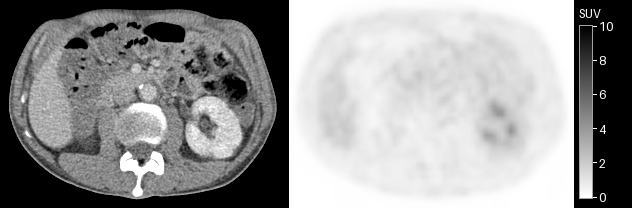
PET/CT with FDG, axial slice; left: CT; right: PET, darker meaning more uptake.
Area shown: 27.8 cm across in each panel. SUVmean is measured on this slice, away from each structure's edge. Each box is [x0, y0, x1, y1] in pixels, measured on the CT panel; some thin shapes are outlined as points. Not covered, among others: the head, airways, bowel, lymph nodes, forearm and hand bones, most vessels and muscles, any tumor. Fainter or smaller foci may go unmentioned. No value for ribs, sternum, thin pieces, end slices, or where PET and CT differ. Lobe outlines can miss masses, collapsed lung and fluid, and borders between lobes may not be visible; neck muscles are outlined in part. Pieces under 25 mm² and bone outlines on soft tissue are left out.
Abdominal level.
| Structure | Location | Uptake |
|---|---|---|
| left kidney | [185, 96, 241, 158] | mean SUV 2.3 |
| liver | [28, 50, 70, 147] | mean SUV 1.7 |
| pancreas | [118, 74, 129, 80] | - |
| aorta | [139, 84, 157, 100] | mean SUV 1.4 |
| IVC | [115, 88, 134, 103] | - |
| left paraspinal muscles | [147, 164, 217, 194] | mean SUV 0.7 |
| right paraspinal muscles | [65, 161, 134, 192] | mean SUV 0.6 |
| left psoas muscle | [167, 108, 181, 150] | mean SUV 0.8 |
| right psoas muscle | [99, 113, 114, 154] | mean SUV 1.1 |
| vertebrae (parts of two levels) | [130, 104, 164, 127] and [142, 136, 158, 143] and [121, 151, 130, 170] and [151, 151, 163, 174] and outline 128,159 137,162 139,168 143,168 150,161 157,164 157,174 154,170 145,170 140,173 140,183 138,184 141,188 140,195 133,194 133,190 138,184 139,173 130,169 124,170 124,164 | - |